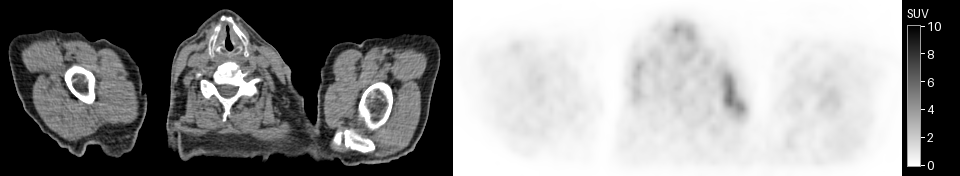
PET/CT with FDG, transverse slice; CT on the left, PET in inverted gray scale on the right.
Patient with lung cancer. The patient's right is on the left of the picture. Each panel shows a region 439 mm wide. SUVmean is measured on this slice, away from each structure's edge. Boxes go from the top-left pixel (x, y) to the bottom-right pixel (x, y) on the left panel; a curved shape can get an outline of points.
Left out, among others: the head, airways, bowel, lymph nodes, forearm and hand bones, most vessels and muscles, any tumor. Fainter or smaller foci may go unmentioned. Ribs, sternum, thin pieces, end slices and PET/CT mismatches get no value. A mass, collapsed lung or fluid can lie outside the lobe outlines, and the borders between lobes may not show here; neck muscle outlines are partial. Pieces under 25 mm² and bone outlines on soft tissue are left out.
Middle of the neck.
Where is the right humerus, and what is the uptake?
At (65, 66) to (95, 104); mean SUV 1.4.
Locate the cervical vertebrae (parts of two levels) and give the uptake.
At (217, 62) to (236, 75) and outline (239, 72) (243, 74) (244, 82) (258, 80) (254, 85) (255, 91) (239, 95) (223, 118) (225, 106) (214, 93) (205, 96) (200, 83) (206, 80) (222, 97) (229, 99) (237, 93) (239, 86) (218, 83) (214, 75) (217, 73) (221, 79) (231, 80); mean SUV 1.6.
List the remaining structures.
Left paraspinal muscles (part): (236, 108) to (255, 126)
Right paraspinal muscles (part): (199, 111) to (213, 123)
Left humerus: (358, 82) to (392, 129); mean SUV 1.6
Left clavicle: (334, 132) to (343, 145)
Left scapula: (344, 127) to (373, 152); mean SUV 0.7
There is a focus of increased uptake in the middle of the neck, far left of the midline (SUV up to 5.6 here), at (268, 70) to (293, 117). There is a focus of increased uptake in the middle of the neck, near the midline, in front of the spine (SUV up to 3.7 here), at (219, 25) to (241, 41). A focus of increased uptake lies in the middle of the neck, far right of the midline, at (183, 63) to (188, 74); SUV up to 3.2 here.